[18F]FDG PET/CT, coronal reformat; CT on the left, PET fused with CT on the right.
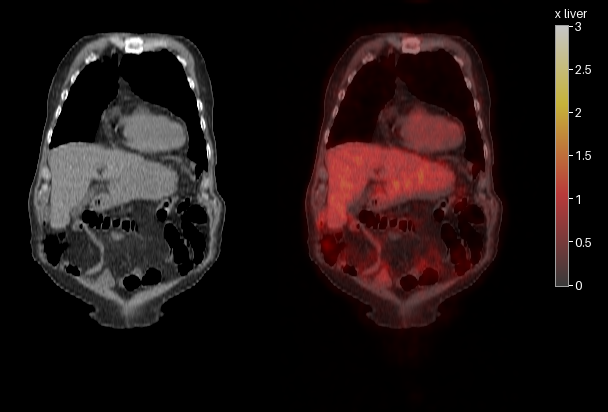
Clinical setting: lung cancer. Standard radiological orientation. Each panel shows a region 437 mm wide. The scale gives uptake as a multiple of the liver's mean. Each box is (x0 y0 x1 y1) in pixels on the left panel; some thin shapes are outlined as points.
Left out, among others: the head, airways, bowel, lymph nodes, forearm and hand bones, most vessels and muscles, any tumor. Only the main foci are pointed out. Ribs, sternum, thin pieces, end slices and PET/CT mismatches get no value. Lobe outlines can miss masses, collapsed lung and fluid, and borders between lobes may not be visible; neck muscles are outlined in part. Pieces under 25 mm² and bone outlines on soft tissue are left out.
The plane lies in the front part of the trunk.
Anatomy and uptake:
Gallbladder: outline 86,190 91,190 91,199 86,203 85,208 82,209 80,214 76,214 75,217 73,217 73,215 70,214 70,209 83,199; mean uptake 0.3 times the liver's
Liver: (50 144 145 227); mean uptake on this slice 1.0 times the whole liver's mean
Left lower lobe: (198 162 205 168)
Right middle lobe: (50 97 108 146); mean uptake 0.1 times the liver's
Left upper lobe: outline 162,50 166,50 167,53 178,59 183,74 188,81 189,90 193,94 196,103 197,114 195,118 199,119 202,139 205,140 206,164 205,161 195,161 194,158 190,158 187,155 190,149 190,134 187,130 186,119 181,118 180,114 176,114 175,111 172,111 167,105 162,105 161,102 154,102 153,99 143,99 140,93 132,90 130,81 121,74 120,66 124,56 141,56 142,53 153,53 155,56 156,53 161,53; mean uptake 0.1 times the liver's
Right upper lobe: (69 56 118 99); mean uptake 0.2 times the liver's
Stomach: (97 162 176 211); mean uptake 0.9 times the liver's
Myocardium: (165 122 186 149)
Right ventricle: (121 109 170 152); mean uptake 0.6 times the liver's
Portal and splenic vein: (97 165 101 168)
Sternum: (124 37 143 52)
Right ribs: (86 56 95 61) and (72 72 77 83) and (61 91 66 99) and (56 106 60 118) and (48 131 52 143)
Left ribs: (178 56 185 65) and (189 78 193 90) and (197 100 201 108) and (201 119 205 130) and (206 144 210 158)